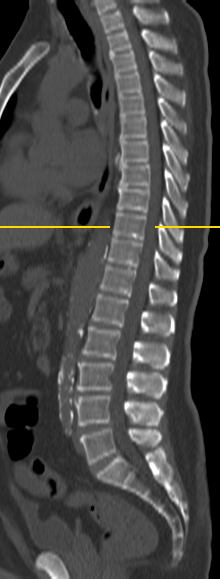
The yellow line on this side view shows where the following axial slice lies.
The line runs through the body of T10.
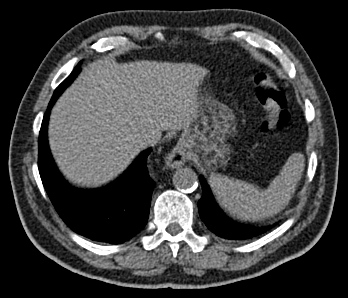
CT, axial slice, soft-tissue window.
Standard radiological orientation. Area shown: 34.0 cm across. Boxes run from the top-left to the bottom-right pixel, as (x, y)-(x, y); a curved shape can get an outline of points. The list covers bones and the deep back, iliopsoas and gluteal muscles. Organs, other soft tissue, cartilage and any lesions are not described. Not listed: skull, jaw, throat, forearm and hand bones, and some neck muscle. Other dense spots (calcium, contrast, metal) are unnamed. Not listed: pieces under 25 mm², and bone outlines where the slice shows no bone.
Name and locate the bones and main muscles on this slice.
The part of T9 is at (171, 243)-(177, 255). T10 at (144, 191)-(203, 252). Left rib 7 at (288, 69)-(294, 76). The left rib 8 is at (306, 100)-(313, 121). Left rib 9 at (308, 154)-(316, 181). The left rib 10 is at outline (288, 220) (290, 220) (290, 224) (287, 229) (269, 239) (262, 246) (247, 252) (234, 249) (256, 242). Right rib 7: (51, 62)-(73, 89). The right rib 8 is at (34, 113)-(42, 135). Right rib 9: (34, 165)-(45, 198). The right rib 10 is at outline (74, 236) (100, 247) (116, 247) (120, 245) (117, 247) (119, 250) (110, 253) (97, 253) (81, 246) and (149, 223)-(154, 230). Left paraspinal muscles at (178, 247)-(227, 270). Right paraspinal muscles: (120, 245)-(170, 269).